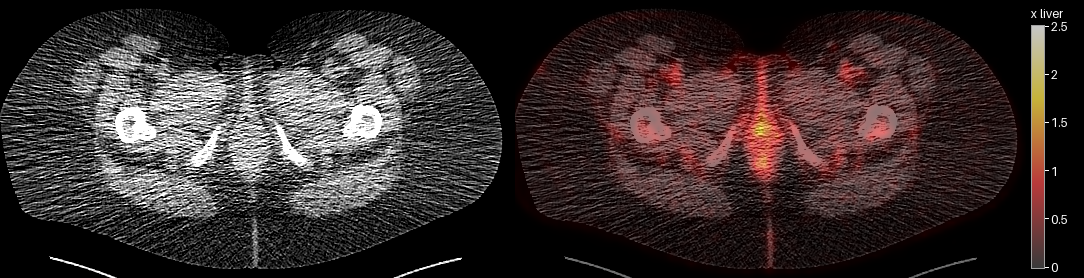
18F-FDG PET/CT, transverse slice; left: CT; right: fused PET/CT.
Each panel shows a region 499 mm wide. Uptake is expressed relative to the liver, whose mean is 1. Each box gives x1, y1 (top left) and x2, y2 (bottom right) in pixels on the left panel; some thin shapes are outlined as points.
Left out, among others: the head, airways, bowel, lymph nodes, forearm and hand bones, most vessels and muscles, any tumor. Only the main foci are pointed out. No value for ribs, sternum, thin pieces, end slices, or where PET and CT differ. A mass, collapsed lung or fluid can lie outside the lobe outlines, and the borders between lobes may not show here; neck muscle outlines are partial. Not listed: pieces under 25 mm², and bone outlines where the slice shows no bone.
Pelvis.
Left gluteus maximus, x1=294 y1=150 x2=397 y2=215, mean uptake 0.2 times the liver's. Right gluteus maximus, x1=98 y1=153 x2=213 y2=215, mean uptake 0.2 times the liver's. Left inferior pubic (ischiopubic) ramus and ischium at outline 275,122 280,125 293,149 310,163 298,166 288,158 275,129. The right inferior pubic (ischiopubic) ramus and ischium are at outline 218,124 220,124 220,132 217,134 210,157 205,163 192,166 192,156 211,138. Left femur x1=343 y1=104 x2=381 y2=138: mean uptake 0.4 times the liver's. Right femur, x1=115 y1=106 x2=155 y2=143, mean uptake 0.4 times the liver's.